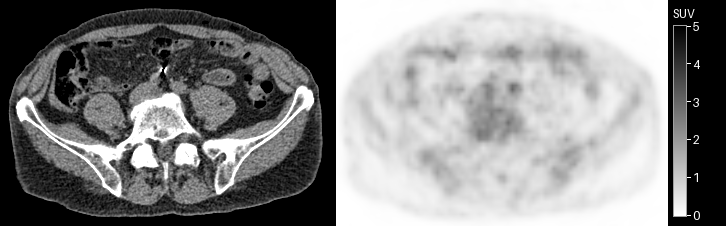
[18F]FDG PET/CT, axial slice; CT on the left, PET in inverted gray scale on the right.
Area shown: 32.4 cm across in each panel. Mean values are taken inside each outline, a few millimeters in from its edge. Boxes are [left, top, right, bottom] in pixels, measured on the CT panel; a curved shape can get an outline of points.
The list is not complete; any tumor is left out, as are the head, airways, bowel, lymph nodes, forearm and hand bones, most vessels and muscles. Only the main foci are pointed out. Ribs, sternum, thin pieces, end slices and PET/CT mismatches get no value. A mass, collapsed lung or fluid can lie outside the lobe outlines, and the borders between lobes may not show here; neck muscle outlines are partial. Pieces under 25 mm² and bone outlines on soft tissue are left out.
The slice passes through the pelvis.
The left common iliac artery is at [171, 82, 188, 93]. The right common iliac artery is at [149, 74, 161, 85]. Left common iliac vein: [149, 88, 162, 94]. Right common iliac vein at [129, 85, 148, 104]. Left deep back muscles [174, 169, 210, 201]: SUVmean 0.8. The right deep back muscles are at [125, 168, 162, 202], SUVmean 0.7. Right gluteus maximus: [86, 188, 99, 193]. Left gluteus medius, outline 302,111 307,114 307,121 295,147 262,173 253,178 240,178 239,171 246,160 273,140, SUVmean 0.7. Right gluteus medius, outline 25,123 90,166 96,174 96,181 88,181 46,159 26,134, SUVmean 0.7. Left psoas, [191, 86, 233, 125], SUVmean 0.8. Left iliacus: outline 286,100 290,100 287,110 275,124 250,136 232,134 236,129 273,117. The right psoas is at [85, 94, 122, 130], SUVmean 0.8. Right iliacus [48, 123, 91, 142]: SUVmean 0.8. Left ilium outline 300,85 312,91 312,105 303,108 278,133 254,148 236,169 233,184 217,193 214,179 217,168 226,159 229,140 256,137 278,125 293,104: SUVmean 1.4. Right ilium outline 22,97 30,98 39,119 55,134 83,145 101,145 108,164 119,175 121,194 117,196 103,187 97,172 81,156 55,142 27,119 22,119 17,113 17,102: SUVmean 1.3. Sacrum [202, 138, 228, 158] and [103, 146, 124, 159] and [181, 144, 198, 165] and [132, 149, 140, 158]: SUVmean 1.1. Vertebra [119, 94, 198, 150] and [139, 148, 156, 167] and [176, 148, 190, 164]: SUVmean 2.1.